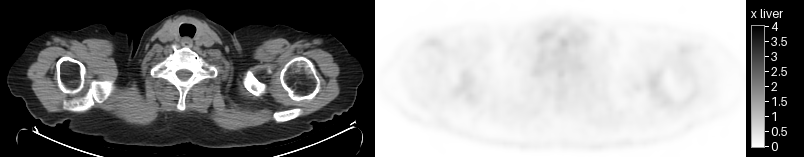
FDG PET/CT, transverse slice; CT on the left, PET in inverted gray scale on the right.
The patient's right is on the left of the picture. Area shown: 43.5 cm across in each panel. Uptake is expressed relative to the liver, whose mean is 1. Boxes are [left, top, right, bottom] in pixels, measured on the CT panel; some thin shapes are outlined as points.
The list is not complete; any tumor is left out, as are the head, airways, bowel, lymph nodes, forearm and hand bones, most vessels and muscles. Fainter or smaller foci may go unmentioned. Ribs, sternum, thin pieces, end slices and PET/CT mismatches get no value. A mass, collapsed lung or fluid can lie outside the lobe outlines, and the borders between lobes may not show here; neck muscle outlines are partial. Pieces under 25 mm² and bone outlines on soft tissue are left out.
Level of the lower cervical spine.
Left thyroid lobe: [191, 22, 203, 39]. Right thyroid lobe: [170, 22, 181, 38]. Left deep back muscles (part): [188, 84, 209, 107]. The right deep back muscles (part) are at [154, 82, 176, 105]. Left clavicle: [246, 73, 270, 95]. The right clavicle is at [92, 82, 111, 101]. Left humerus at [280, 58, 319, 100]. Right humerus: [56, 56, 86, 95]. Left scapula: [275, 108, 300, 120]. Right scapula at [65, 83, 93, 109]. Vertebrae (parts of two levels): [170, 48, 198, 62] and outline 172,62 196,63 203,70 216,72 214,77 204,77 187,90 183,109 177,106 180,97 178,88 166,78 151,74 153,69 165,69. Right rib at [151, 55, 172, 71]. Left rib at [207, 65, 217, 71].